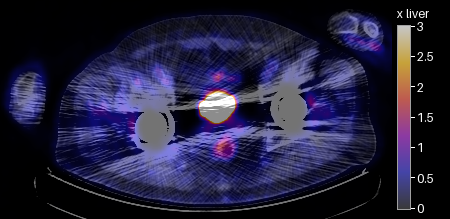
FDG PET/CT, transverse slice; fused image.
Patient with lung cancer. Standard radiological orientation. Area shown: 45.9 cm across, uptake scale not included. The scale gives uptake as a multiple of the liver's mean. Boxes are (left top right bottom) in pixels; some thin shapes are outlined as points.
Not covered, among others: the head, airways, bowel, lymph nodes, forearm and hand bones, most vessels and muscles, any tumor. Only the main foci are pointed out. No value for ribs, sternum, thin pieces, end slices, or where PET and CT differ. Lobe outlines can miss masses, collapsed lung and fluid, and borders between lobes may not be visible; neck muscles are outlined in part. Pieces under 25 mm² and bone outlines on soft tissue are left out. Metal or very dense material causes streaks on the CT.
The slice passes through the pelvis.
Outlined structures:
Bladder: (205 90 223 97) and (204 81 211 84)
Left external iliac or femoral artery: (269 65 277 74)
Right external iliac or femoral artery: (154 70 164 81)
Left external iliac or femoral vein: (263 72 270 80)
Right external iliac or femoral vein: (162 77 173 86)
Left gluteus maximus: (257 144 334 182); about 0.3 x liver
Right gluteus maximus: (119 165 200 190); about 0.4 x liver
Right gluteus medius: (80 88 91 100)
Right iliopsoas muscle: (114 69 143 80)
Left pelvic bone: (256 71 308 150); about 0.1 x liver
Right pelvic bone: (123 82 181 160); about 0.2 x liver
Coccyx or lowest sacrum: (220 185 227 188)
Left femur: (270 92 308 127); about 0.0 x liver
Right femur: (129 108 167 149) and (88 131 99 137); about 0.0 x liver
Increased uptake in or close to the bladder lies at (199 91 235 123); peak above the display maximum of 3 x liver.